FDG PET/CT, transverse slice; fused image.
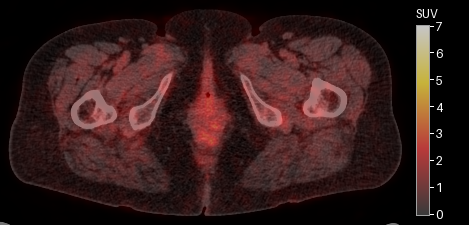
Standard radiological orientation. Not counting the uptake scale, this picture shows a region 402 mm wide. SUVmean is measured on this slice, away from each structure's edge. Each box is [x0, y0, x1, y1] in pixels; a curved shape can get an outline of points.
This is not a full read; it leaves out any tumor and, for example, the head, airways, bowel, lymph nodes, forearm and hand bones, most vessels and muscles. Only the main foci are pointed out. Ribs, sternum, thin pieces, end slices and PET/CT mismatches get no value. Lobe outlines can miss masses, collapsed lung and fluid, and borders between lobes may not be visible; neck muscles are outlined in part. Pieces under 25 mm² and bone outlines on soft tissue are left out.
Pelvic level.
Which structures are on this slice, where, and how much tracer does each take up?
Structures:
- Left gluteus maximus: [246, 128, 350, 189]; SUVmean 0.7
- Right gluteus maximus: [64, 139, 165, 190]; SUVmean 0.7
- Left inferior pubic (ischiopubic) ramus and ischium: outline 241,74 250,80 254,92 264,103 279,111 279,125 272,127 258,121 241,82; SUVmean 1.3
- Right inferior pubic (ischiopubic) ramus and ischium: outline 169,73 170,82 153,119 142,129 135,130 129,121 129,113 134,106 150,99; SUVmean 1.1
- Left femur: [303, 78, 346, 117]; SUVmean 1.2
- Right femur: [71, 89, 116, 128]; SUVmean 1.0